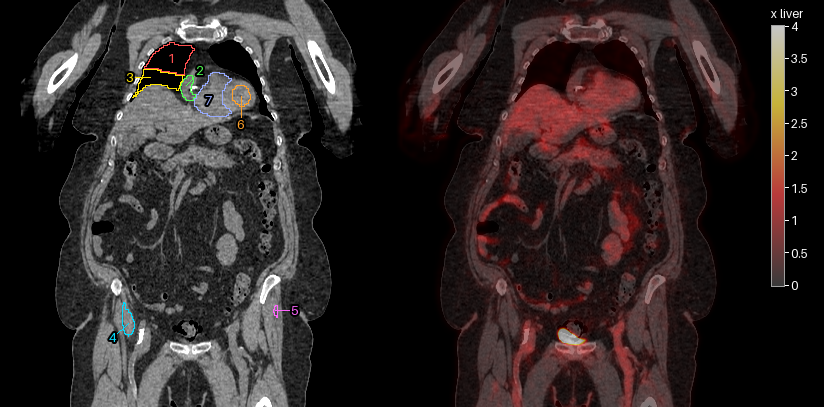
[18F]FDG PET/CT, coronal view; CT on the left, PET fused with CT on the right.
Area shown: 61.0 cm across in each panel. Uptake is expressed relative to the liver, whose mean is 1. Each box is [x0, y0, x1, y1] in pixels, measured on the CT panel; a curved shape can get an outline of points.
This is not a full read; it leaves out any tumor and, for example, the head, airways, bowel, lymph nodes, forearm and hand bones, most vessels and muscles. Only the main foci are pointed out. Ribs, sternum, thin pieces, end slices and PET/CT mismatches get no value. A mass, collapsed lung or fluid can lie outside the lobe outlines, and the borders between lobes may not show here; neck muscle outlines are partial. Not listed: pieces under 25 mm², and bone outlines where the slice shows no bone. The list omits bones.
The plane lies in the front part of the trunk.
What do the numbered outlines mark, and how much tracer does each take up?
1: right upper lobe, mean uptake 0.2 times the liver's
2: right atrium, mean uptake 0.6 times the liver's
3: right middle lobe, mean uptake 0.2 times the liver's
4: right iliopsoas
5: left gluteus medius
6: left ventricle, mean uptake 0.8 times the liver's
7: right ventricle, mean uptake 0.9 times the liver's
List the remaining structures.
Gallbladder: [120, 132, 145, 157]; mean uptake 0.3 times the liver's
Liver: [118, 85, 214, 151]; mean uptake on this slice 0.9 times the whole liver's mean
Left upper lobe: outline 226,42 235,42 247,53 249,60 254,64 255,74 260,85 260,94 265,102 266,112 271,118 267,118 259,112 260,100 252,83 242,75 220,68 209,55 209,48 214,45 223,45; mean uptake 0.2 times the liver's
Pancreas: [162, 146, 234, 172]; mean uptake 0.7 times the liver's
Stomach: [205, 126, 231, 145] and [148, 145, 172, 160]; mean uptake 0.6 times the liver's
Myocardium: [223, 79, 255, 110]; mean uptake 0.6 times the liver's
Left external iliac or femoral artery: [232, 319, 238, 328]
Right external iliac or femoral artery: [135, 319, 144, 349]
Left external iliac or femoral vein: [227, 326, 236, 350]; mean uptake 0.9 times the liver's
Right external iliac or femoral vein: [141, 328, 150, 349]; mean uptake 0.8 times the liver's
Left gluteus minimus: [266, 293, 273, 304]
Left iliopsoas: [241, 285, 260, 350]; mean uptake 0.3 times the liver's
Further areas of uptake in the abdomen or pelvis: [173, 328, 200, 345]; peak above 4 times the liver's mean, the top of the scale.